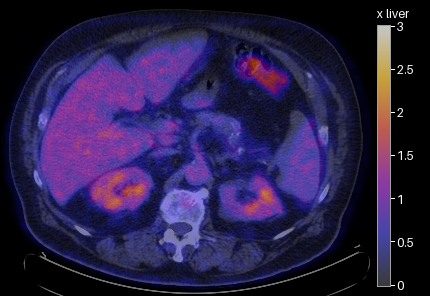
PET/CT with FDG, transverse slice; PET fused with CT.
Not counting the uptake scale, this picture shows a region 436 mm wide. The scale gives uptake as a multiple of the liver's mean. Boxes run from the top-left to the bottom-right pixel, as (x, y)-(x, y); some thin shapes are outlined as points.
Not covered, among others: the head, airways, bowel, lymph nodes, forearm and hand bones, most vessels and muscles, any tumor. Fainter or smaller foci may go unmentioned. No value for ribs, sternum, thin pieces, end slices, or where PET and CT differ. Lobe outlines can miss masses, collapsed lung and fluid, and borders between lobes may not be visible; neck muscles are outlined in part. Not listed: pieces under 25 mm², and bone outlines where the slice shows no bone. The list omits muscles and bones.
The slice passes through the abdomen.
| Structure | Location | Uptake |
|---|---|---|
| left adrenal gland | (215, 152)-(234, 163) | - |
| left kidney | (218, 177)-(280, 221) | mean uptake 1.2 times the liver's |
| right kidney | (91, 168)-(152, 209) | mean uptake 1.4 times the liver's |
| liver | (40, 31)-(207, 204) | mean uptake on this slice 1.0 times the whole liver's mean |
| pancreas | (191, 111)-(240, 133) and (232, 136)-(237, 141) | - |
| spleen | (274, 110)-(319, 200) | mean uptake 0.7 times the liver's |
| stomach | (182, 73)-(218, 108) | mean uptake 0.5 times the liver's |
| aorta | (185, 161)-(208, 185) | mean uptake 0.9 times the liver's |
| inferior vena cava | (160, 149)-(173, 154) | - |
| portal and splenic vein | (150, 119)-(175, 132) and (228, 141)-(234, 146) | - |